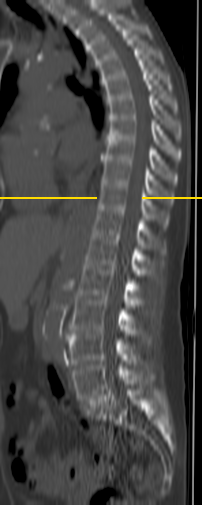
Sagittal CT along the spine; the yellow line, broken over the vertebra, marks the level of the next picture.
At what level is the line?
The line crosses the T11 vertebral body.
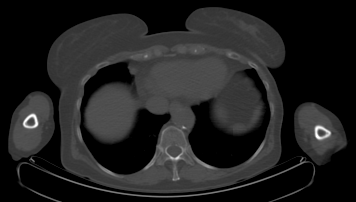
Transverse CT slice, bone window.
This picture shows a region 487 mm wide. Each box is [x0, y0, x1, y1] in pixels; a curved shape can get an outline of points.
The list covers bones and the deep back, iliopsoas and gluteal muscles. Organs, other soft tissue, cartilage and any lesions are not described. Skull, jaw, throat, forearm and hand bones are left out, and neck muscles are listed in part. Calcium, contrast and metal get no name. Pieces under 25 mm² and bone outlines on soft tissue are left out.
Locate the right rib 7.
At [82, 76, 88, 85].
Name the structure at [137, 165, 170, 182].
Right paraspinal muscles.
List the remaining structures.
Part of T10: [173, 165, 178, 180]
Right rib 11: [145, 148, 160, 168]
Left rib 9: [270, 103, 273, 115]
Left rib 10: [248, 142, 264, 161]
Left rib 6: [228, 52, 240, 59]
Right rib 9: [77, 128, 82, 142]
Right rib 10: [98, 165, 122, 177]
Left paraspinal muscles: [179, 165, 216, 180]
Left rib 7: [249, 62, 257, 69]
Right rib 6: [96, 62, 107, 69]
Left rib 8: [264, 81, 268, 90]
Right rib 8: [77, 98, 80, 109]
Left rib 11: [187, 146, 213, 168]
Right humerus: [23, 113, 38, 128]
T11: [157, 126, 193, 164]
Left humerus: [314, 125, 330, 140]